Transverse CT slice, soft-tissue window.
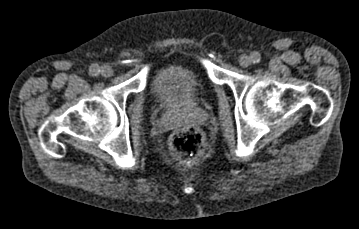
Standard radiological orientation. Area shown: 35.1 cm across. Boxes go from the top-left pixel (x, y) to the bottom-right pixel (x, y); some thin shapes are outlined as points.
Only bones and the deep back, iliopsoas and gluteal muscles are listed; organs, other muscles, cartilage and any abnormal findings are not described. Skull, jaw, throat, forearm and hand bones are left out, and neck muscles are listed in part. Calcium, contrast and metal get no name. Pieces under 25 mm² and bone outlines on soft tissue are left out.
Pelvic level.
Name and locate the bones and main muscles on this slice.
Left acetabulum, superior pubic ramus and ischium: outline (201, 59) (252, 79) (241, 98) (241, 106) (244, 110) (248, 108) (256, 118) (268, 122) (269, 131) (255, 142) (251, 154) (239, 157) (235, 152) (238, 128) (232, 88) (212, 81). The right acetabulum, superior pubic ramus and ischium are at outline (144, 67) (149, 67) (146, 84) (126, 101) (124, 107) (134, 164) (122, 167) (99, 147) (99, 139) (121, 123) (118, 108) (112, 101) (107, 101) (102, 90) (132, 78). The coccyx or lowest sacrum is at (185, 187) to (192, 192). Left femur at (245, 79) to (333, 125). Right femur: (39, 96) to (116, 156). Left gluteus maximus: (212, 132) to (326, 198). Right gluteus maximus: (41, 158) to (168, 201). Right gluteus medius: (27, 116) to (34, 127). Left iliopsoas at (269, 56) to (291, 77). Right iliopsoas: (67, 76) to (87, 94).